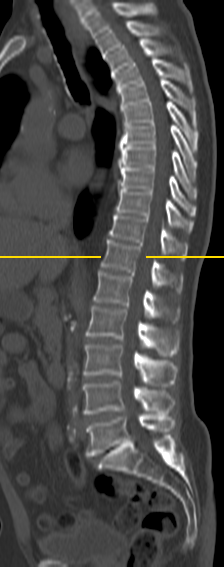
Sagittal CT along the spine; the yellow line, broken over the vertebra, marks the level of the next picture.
Level: T12.
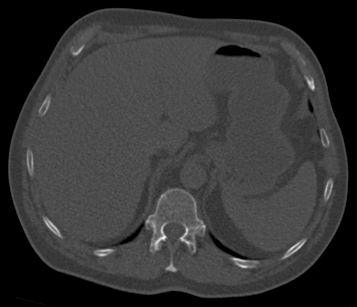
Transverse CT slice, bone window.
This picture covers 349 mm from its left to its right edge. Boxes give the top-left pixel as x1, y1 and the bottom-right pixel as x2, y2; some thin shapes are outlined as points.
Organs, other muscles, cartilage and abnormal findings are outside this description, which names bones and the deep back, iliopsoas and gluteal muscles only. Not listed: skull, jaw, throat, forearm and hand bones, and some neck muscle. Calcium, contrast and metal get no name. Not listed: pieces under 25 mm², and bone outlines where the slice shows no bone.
The part of T11 is at x1=167 y1=263 x2=176 y2=271. The T12 vertebra is at x1=150 y1=188 x2=200 y2=253. The left rib 8 is at x1=320 y1=129 x2=328 y2=146. Left rib 9 at x1=324 y1=178 x2=333 y2=200. The left rib 10 is at x1=281 y1=238 x2=306 y2=259. Left rib 11 at x1=232 y1=258 x2=257 y2=266. The left rib 12 is at x1=198 y1=225 x2=204 y2=235. Right rib 8: x1=40 y1=95 x2=49 y2=114. Right rib 9 at x1=27 y1=149 x2=32 y2=174. The right rib 10 is at x1=43 y1=215 x2=62 y2=237. The right rib 11 is at x1=93 y1=249 x2=112 y2=256. Right rib 12: x1=146 y1=221 x2=150 y2=229. Left paraspinal muscles: x1=180 y1=250 x2=239 y2=282. Right paraspinal muscles: x1=106 y1=244 x2=165 y2=276.